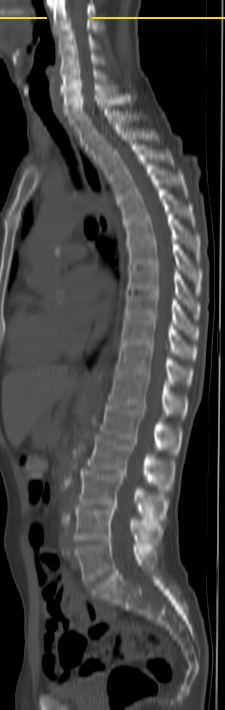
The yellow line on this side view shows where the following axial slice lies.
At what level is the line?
The line runs through the body of C2.
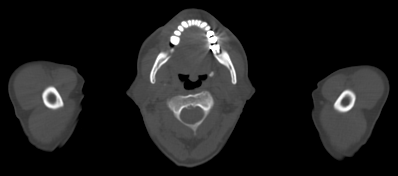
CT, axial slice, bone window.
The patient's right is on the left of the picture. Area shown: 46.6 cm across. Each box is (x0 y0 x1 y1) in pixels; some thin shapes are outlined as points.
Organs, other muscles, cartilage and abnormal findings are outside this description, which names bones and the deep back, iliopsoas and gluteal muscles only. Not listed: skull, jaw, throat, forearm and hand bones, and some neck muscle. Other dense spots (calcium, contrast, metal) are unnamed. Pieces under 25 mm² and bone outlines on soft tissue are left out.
Anatomy:
- C2: outline 205,91 209,93 212,104 194,131 193,126 204,116 203,109 197,105 183,107 179,112 179,120 169,106 169,101 175,96 195,95
- Left humerus: (334 89 355 113)
- Right humerus: (42 86 63 110)